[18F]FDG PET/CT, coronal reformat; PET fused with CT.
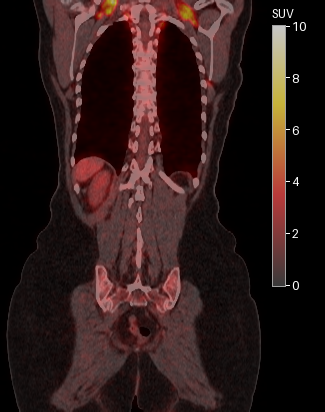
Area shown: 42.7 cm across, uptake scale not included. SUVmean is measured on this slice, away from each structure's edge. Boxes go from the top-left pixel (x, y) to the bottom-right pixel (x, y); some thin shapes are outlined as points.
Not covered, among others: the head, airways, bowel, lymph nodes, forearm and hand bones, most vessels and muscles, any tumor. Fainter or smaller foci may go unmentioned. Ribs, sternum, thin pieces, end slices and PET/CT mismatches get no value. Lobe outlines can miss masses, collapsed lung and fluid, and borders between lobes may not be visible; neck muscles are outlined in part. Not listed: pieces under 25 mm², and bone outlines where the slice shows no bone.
The plane lies in the back part of the trunk.
Outlined structures:
Right kidney: (89, 170) to (108, 203); SUVmean 2.7
Liver: (74, 157) to (103, 181); SUVmean 2.8
Left lower lobe: (156, 52) to (200, 173); SUVmean 0.7
Right lower lobe: (75, 66) to (132, 171); SUVmean 0.6
Left upper lobe: (158, 22) to (195, 65); SUVmean 0.7
Right upper lobe: (82, 22) to (131, 87); SUVmean 0.6
Left deep back muscles: (142, 174) to (181, 284) and (152, 0) to (162, 8); SUVmean 0.8
Right deep back muscles: (98, 195) to (135, 282) and (124, 0) to (131, 1); SUVmean 0.8
Left gluteus maximus: (153, 283) to (211, 404); SUVmean 0.7
Right gluteus maximus: (57, 283) to (120, 409); SUVmean 0.8
Left ilium: (163, 268) to (179, 308); SUVmean 2.1
Right ilium: (96, 264) to (112, 310); SUVmean 2.0
Sacrum: outline (137, 275) (142, 287) (149, 287) (151, 290) (152, 288) (157, 288) (157, 293) (166, 298) (164, 312) (157, 310) (156, 303) (152, 299) (148, 299) (147, 295) (143, 296) (145, 304) (130, 304) (132, 298) (128, 297) (125, 301) (124, 299) (119, 302) (115, 310) (111, 312) (111, 303) (108, 298) (118, 291) (118, 287) (126, 290) (127, 285) (132, 285); SUVmean 1.7
Left clavicle: (194, 0) to (212, 8); SUVmean 0.9
Right clavicle: (93, 0) to (99, 5)
Right humerus: (60, 0) to (72, 5)
Left scapula: outline (215, 0) (227, 0) (231, 6) (231, 12) (225, 12) (222, 15) (212, 37) (212, 65) (209, 78) (210, 39) (202, 35) (199, 31) (199, 26) (207, 30) (214, 21) (218, 20) (221, 11); SUVmean 0.9
Right scapula: outline (74, 2) (79, 2) (85, 9) (94, 4) (94, 10) (93, 14) (87, 20) (82, 21) (76, 30) (72, 58) (72, 78) (70, 78) (69, 67) (74, 42) (74, 19) (76, 16) (71, 6); SUVmean 1.3
Vertebrae (parts of 18 levels): (139, 0) to (148, 1) and (120, 4) to (126, 10) and (132, 6) to (142, 14) and (146, 6) to (154, 14) and (148, 13) to (164, 23) and (129, 15) to (138, 21) and (149, 24) to (154, 35) and (136, 26) to (139, 38) and (135, 41) to (142, 53) and (148, 41) to (152, 53) and (134, 54) to (152, 66) and (134, 67) to (152, 81) and (134, 82) to (153, 96) and (134, 96) to (153, 109) and (136, 110) to (142, 123) and (148, 112) to (152, 121) and (135, 125) to (138, 136) and (149, 127) to (152, 134) and (132, 140) to (136, 153) and (148, 140) to (153, 154) and (130, 157) to (152, 183) and (119, 176) to (132, 190) and (148, 182) to (151, 188) and (135, 187) to (143, 199) and (128, 200) to (131, 205) and (136, 206) to (141, 222) and (137, 228) to (143, 244) and (135, 245) to (141, 257) and (136, 258) to (140, 267); SUVmean 2.0
Right ribs: (116, 15) to (127, 21) and (97, 26) to (107, 35) and (131, 28) to (134, 33) and (132, 37) to (135, 46) and (87, 43) to (91, 51) and (132, 51) to (134, 57) and (80, 60) to (84, 68) and (76, 73) to (81, 80) and (76, 86) to (80, 93) and (76, 97) to (81, 106) and (75, 114) to (79, 123) and (130, 122) to (134, 130) and (73, 133) to (75, 141) and (129, 140) to (132, 147) and (71, 157) to (74, 166) and (122, 165) to (127, 169) and (74, 184) to (78, 192)
Left ribs: (164, 15) to (182, 27) and (155, 28) to (159, 33) and (190, 37) to (195, 44) and (153, 39) to (157, 44) and (152, 51) to (156, 59) and (195, 52) to (201, 61) and (153, 64) to (155, 72) and (198, 66) to (204, 72) and (153, 79) to (154, 85) and (200, 81) to (204, 87) and (154, 94) to (155, 100) and (201, 96) to (206, 102) and (154, 107) to (156, 115) and (201, 112) to (204, 123) and (154, 124) to (158, 132) and (201, 131) to (206, 139) and (155, 142) to (159, 151) and (201, 154) to (204, 162) and outline (159, 172) (165, 174) (166, 177) (173, 184) (178, 185) (182, 189) (182, 192) (174, 190) (169, 184) (166, 183) (164, 179) (162, 179) and (193, 178) to (197, 186)
There is a focus of increased uptake in the lower neck, right of the midline (peak SUV 8.7 in this picture), at (102, 0) to (116, 14). A focus of increased uptake lies in the lower neck or upper chest, left of the midline, at (178, 4) to (196, 25); peak SUV 7.2 in this picture. Focal uptake in the lower neck or upper chest, right of the midline, at (96, 11) to (101, 18): peak SUV 5.3 in this picture.